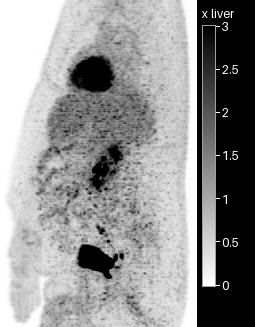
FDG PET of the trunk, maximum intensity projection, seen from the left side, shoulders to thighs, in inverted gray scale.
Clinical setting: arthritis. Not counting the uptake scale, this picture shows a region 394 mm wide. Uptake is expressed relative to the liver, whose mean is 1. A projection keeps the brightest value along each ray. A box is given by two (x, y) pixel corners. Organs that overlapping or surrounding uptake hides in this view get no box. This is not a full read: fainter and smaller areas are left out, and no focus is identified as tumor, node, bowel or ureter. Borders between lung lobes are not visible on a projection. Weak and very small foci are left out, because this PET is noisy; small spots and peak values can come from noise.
Organs that stand out:
Heart: (65, 45)-(133, 98); peak above 3 times the liver's mean, the top of the scale
Liver: (45, 70)-(159, 169); projected value about 1.6 x the liver's mean
Urinary bladder: (72, 243)-(120, 279); peak above 3 times the liver's mean, the top of the scale
Kidney region: (81, 128)-(130, 197); peak above 3 times the liver's mean, the top of the scale
Further increased uptake at (112, 253)-(118, 262) (peak above 3 times the liver's mean, the top of the scale) lies outside the named organs, though on this projection it may overlap them.